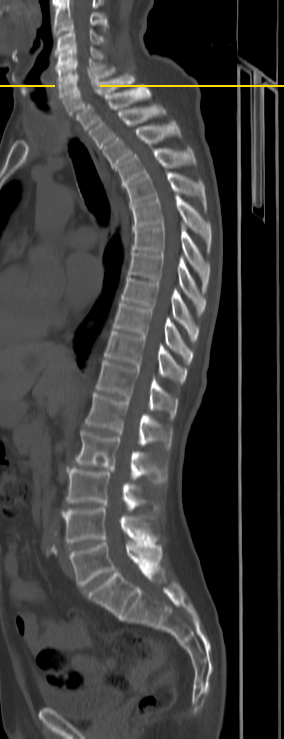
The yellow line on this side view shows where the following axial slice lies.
The line crosses the C6 vertebral body.
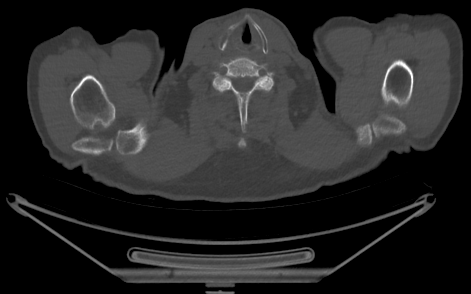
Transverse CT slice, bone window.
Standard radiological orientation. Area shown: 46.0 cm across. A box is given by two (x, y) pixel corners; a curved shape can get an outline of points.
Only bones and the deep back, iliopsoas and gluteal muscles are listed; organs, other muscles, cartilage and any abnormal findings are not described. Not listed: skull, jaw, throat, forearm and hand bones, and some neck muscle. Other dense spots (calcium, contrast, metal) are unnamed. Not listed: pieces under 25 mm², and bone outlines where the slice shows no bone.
The C6 vertebra is at (221, 58)-(272, 89). The part of C7 is at outline (215, 74) (227, 79) (238, 92) (253, 90) (247, 100) (244, 131) (240, 123) (237, 96) (231, 89) (220, 90) (214, 87). Left clavicle at (356, 125)-(371, 143). Right clavicle at (115, 122)-(148, 153). Left humerus: (381, 59)-(413, 108). The right humerus is at (70, 74)-(115, 131). Left scapula at (373, 111)-(404, 134). Right scapula: (73, 131)-(113, 154). Left deep back muscles (part): (251, 102)-(274, 135). Right deep back muscles (part): (204, 103)-(233, 140).